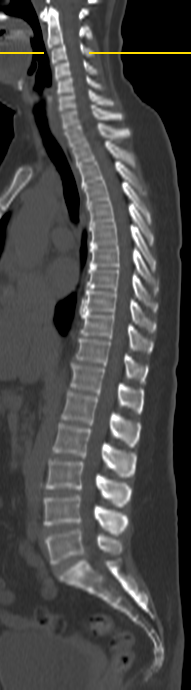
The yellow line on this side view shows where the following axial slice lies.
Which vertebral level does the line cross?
The line crosses the C3 vertebral body.
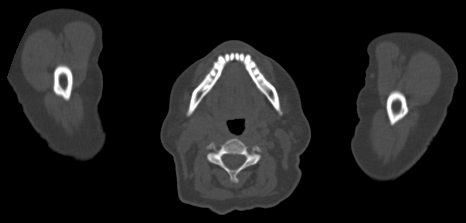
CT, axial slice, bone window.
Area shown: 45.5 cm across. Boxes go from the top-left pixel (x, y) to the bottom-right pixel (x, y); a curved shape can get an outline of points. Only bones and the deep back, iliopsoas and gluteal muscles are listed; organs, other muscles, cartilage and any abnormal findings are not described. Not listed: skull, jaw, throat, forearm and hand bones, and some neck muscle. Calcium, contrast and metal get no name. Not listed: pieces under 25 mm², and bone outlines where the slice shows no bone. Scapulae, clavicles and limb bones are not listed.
C3 vertebra at outline (231, 139) (244, 143) (249, 154) (252, 146) (260, 149) (254, 152) (259, 159) (237, 172) (237, 182) (231, 181) (227, 170) (208, 159) (208, 154) (215, 151) (208, 148) (212, 142) (219, 151) (221, 145).